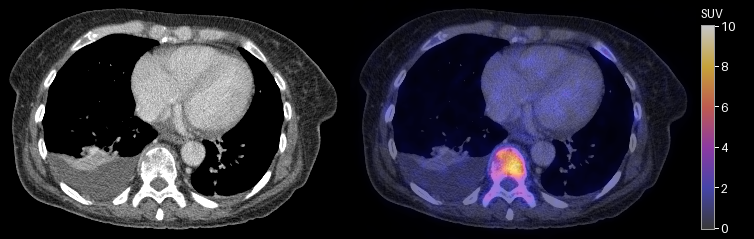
[18F]FDG PET/CT, axial slice; left: CT; right: fused PET/CT.
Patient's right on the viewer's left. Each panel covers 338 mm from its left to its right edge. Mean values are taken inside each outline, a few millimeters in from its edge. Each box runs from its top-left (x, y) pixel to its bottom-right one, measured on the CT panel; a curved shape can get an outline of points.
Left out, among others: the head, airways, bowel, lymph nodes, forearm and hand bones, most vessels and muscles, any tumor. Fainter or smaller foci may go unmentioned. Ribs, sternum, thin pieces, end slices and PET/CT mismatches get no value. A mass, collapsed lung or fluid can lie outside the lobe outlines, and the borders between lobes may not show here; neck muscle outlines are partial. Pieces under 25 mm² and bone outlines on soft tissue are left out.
Chest.
| Structure | Location | Uptake |
|---|---|---|
| left lower lobe | (191, 123) to (279, 197) | SUVmean about 0.5 |
| right lower lobe | (43, 91) to (156, 155) | SUVmean about 0.5 |
| right middle lobe | (48, 34) to (157, 102) | SUVmean about 0.4 |
| left upper lobe | (240, 47) to (282, 128) | SUVmean about 0.4 |
| myocardium | outline (231, 55) (247, 61) (253, 72) (250, 105) (244, 116) (230, 128) (201, 130) (186, 111) (183, 94) (206, 67) | SUVmean about 1.0 |
| right atrium | (132, 58) to (179, 117) | SUVmean about 1.3 |
| left ventricle | (189, 63) to (247, 122) | SUVmean about 1.4 |
| right ventricle | (151, 44) to (230, 94) | SUVmean about 1.2 |
| aorta | (181, 141) to (205, 165) | SUVmean about 1.1 |
| inferior vena cava | (135, 104) to (156, 122) | - |
| left deep back muscles | (165, 201) to (208, 219) | SUVmean about 0.7 |
| right deep back muscles | (114, 200) to (154, 217) | SUVmean about 0.8 |
| vertebrae (parts of two levels) | (132, 148) to (186, 207) and (156, 209) to (161, 219) | no mean, as the focus overlaps it |
| right ribs | (71, 32) to (94, 50) and (44, 71) to (54, 86) and (35, 106) to (43, 122) and (38, 140) to (45, 159) and (61, 184) to (91, 203) and (114, 190) to (128, 203) | - |
| left ribs | (245, 43) to (265, 60) and (275, 75) to (284, 90) and (283, 103) to (290, 119) and (278, 135) to (285, 151) and (245, 172) to (270, 199) and (191, 192) to (214, 207) | - |
A focus of increased uptake lies in the spine, at (147, 150) to (173, 178); peak SUV 8.6 in this picture.